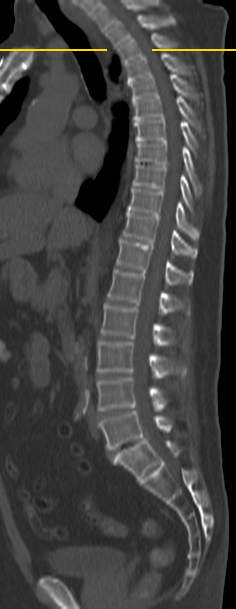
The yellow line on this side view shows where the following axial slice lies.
The slice is at T3.
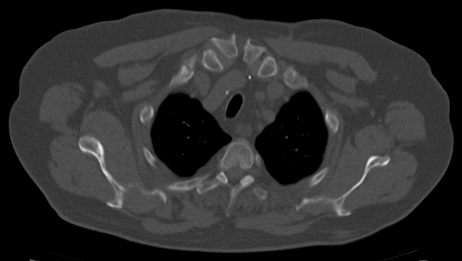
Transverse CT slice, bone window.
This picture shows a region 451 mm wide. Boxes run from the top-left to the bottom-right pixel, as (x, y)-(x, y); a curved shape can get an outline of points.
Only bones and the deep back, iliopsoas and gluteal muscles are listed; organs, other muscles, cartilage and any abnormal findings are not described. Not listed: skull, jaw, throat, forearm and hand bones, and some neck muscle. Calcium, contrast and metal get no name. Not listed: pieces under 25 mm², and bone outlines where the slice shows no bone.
T3 vertebra at (221, 142)-(253, 167) and (228, 178)-(253, 211). Part of T4 at (197, 172)-(226, 192) and (254, 189)-(266, 198) and (241, 176)-(250, 181). Left 1st rib at (285, 70)-(307, 89). Left 2nd rib at (325, 113)-(337, 132). Left 3rd rib at (310, 168)-(326, 186) and (256, 156)-(259, 164). Right 1st rib at (170, 59)-(193, 87). Right 2nd rib at (140, 107)-(152, 123). The right 3rd rib is at (144, 148)-(155, 167). Right 4th rib: (168, 176)-(206, 189). The sternum is at (244, 41)-(265, 61) and (213, 39)-(236, 55). The left clavicle is at (257, 55)-(280, 76). The right clavicle is at (200, 48)-(222, 70). Left scapula at outline (372, 155) (387, 156) (389, 161) (384, 166) (370, 169) (346, 197) (343, 206) (348, 214) (337, 214) (321, 200) (296, 209) (304, 198) (336, 198) (347, 191) (360, 179) (366, 161). Right scapula: outline (87, 133) (101, 142) (106, 166) (118, 182) (125, 188) (135, 180) (148, 191) (160, 189) (166, 196) (165, 200) (158, 194) (143, 194) (133, 186) (125, 192) (121, 207) (109, 205) (114, 192) (98, 161) (79, 148) (79, 139). Left deep back muscles at (236, 190)-(266, 214). Right deep back muscles at (194, 187)-(227, 214).